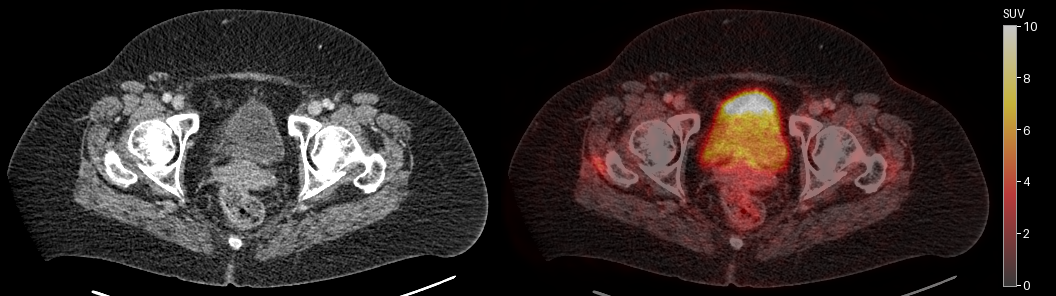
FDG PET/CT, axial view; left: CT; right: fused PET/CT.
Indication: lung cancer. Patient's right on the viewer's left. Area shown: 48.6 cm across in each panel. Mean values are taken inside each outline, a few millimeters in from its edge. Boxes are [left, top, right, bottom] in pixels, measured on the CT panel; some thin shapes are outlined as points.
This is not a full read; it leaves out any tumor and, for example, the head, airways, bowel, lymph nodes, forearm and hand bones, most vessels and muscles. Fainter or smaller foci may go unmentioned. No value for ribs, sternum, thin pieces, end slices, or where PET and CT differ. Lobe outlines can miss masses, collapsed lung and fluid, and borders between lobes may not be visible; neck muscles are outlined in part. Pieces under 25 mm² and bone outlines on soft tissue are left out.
The slice passes through the pelvis.
Outlined structures:
Bladder: [223, 99, 283, 163]; peak above the display maximum of SUV 10
Left femoral artery: [323, 99, 333, 108]
Right femoral artery: [163, 93, 171, 101]
Left femoral vein: [308, 101, 322, 114]
Right femoral vein: [172, 96, 183, 109]
Left gluteus maximus: outline 391,185 399,185 402,197 382,217 299,251 271,258 260,254 261,242 280,227 312,213 376,195; mean SUV 0.8
Right gluteus maximus: outline 87,178 96,179 118,195 162,207 193,222 207,236 210,248 205,252 192,251 133,223 89,208 78,194; mean SUV 0.8
Right gluteus medius: [89, 145, 103, 172]
Left iliopsoas muscle: [331, 105, 364, 138]; mean SUV 1.3
Right iliopsoas muscle: [140, 95, 163, 114]; mean SUV 1.3
Left pelvic bone around the acetabulum: outline 289,115 319,122 319,129 323,129 316,137 314,134 308,139 307,151 323,167 344,173 327,188 303,200 298,200 304,186 303,156 300,141 289,134; mean SUV 1.1
Right pelvic bone around the acetabulum: outline 188,113 197,113 199,126 188,136 183,147 177,175 182,194 178,197 147,177 140,167 162,161 177,141 175,133 172,131 171,134 163,122 165,124 171,116; mean SUV 1.0
Coccyx or lowest sacrum: [229, 236, 240, 248]
Left femur: [311, 126, 385, 192]; mean SUV 0.7
Right femur: [128, 120, 174, 169] and [105, 151, 136, 185]; mean SUV 0.8
Increased uptake in or close to the bladder lies at [203, 90, 285, 168]; peak above the display maximum of SUV 10.